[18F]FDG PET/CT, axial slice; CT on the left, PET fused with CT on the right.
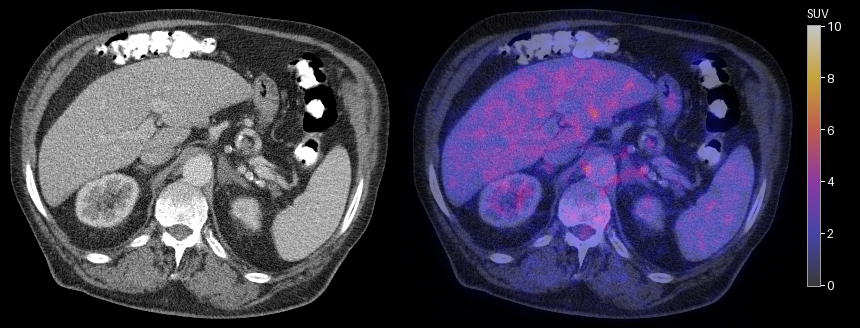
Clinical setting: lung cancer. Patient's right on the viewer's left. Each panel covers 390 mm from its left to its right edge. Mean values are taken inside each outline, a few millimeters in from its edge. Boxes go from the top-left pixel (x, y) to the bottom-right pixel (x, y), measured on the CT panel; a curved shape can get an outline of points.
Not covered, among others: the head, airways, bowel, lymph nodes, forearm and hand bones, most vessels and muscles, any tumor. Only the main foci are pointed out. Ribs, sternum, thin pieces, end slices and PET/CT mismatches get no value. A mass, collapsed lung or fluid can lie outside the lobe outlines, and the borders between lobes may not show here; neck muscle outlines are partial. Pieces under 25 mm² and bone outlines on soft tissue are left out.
Abdomen.
The left adrenal is at (217, 161) to (245, 186), mean SUV 3.1, similar to the liver. The right adrenal is at (136, 164) to (150, 172). Left kidney, (233, 198) to (259, 228), mean SUV 2.7, similar to the liver. Right kidney, (76, 173) to (138, 226), mean SUV 2.7, similar to the liver. Liver (39, 58) to (253, 206): mean SUV 2.9. Pancreas at (240, 143) to (250, 152) and (271, 184) to (278, 192). Spleen (271, 144) to (350, 260): mean SUV 2.3, below the liver. The stomach with its contents is at (253, 78) to (279, 126), mean SUV 2.5, similar to the liver. Aorta (182, 155) to (212, 185): mean SUV 2.8, similar to the liver. IVC, (140, 144) to (173, 165), mean SUV 2.4, below the liver. Portal or splenic vein: (256, 166) to (290, 188) and (137, 115) to (155, 136) and (153, 101) to (164, 112). The left paraspinal muscles are at (183, 254) to (248, 302), mean SUV 1.2. Right paraspinal muscles, (97, 247) to (172, 288), mean SUV 1.3. Vertebra (156, 195) to (207, 263): mean SUV 3.0. The right ribs are at (26, 166) to (45, 216) and (131, 235) to (148, 245) and (88, 254) to (110, 262). Left ribs: (340, 183) to (361, 233) and (207, 235) to (225, 256) and (245, 274) to (268, 282).
Increased uptake in or close to the right kidney lies at (115, 191) to (119, 206); SUV up to 4.7 here.